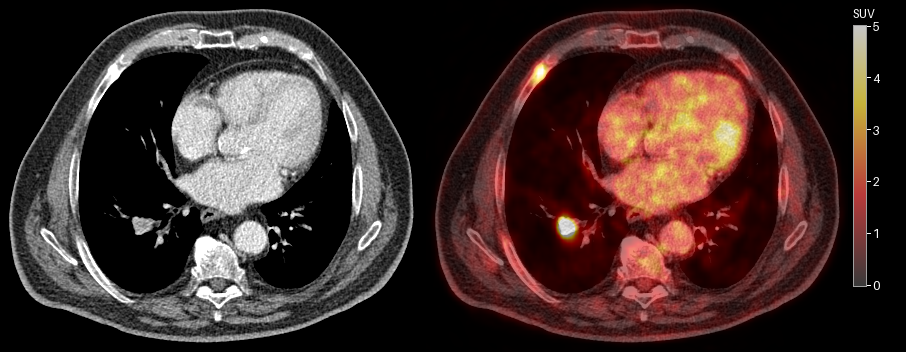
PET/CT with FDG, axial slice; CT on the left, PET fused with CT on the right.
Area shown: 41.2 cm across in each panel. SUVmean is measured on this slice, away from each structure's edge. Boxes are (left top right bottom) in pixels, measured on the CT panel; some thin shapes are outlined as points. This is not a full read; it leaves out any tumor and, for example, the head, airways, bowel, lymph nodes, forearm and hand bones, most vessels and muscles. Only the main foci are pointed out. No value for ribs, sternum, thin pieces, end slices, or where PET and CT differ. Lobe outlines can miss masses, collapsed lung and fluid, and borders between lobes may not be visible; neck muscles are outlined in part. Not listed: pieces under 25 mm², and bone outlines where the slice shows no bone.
Thoracic level.
| Structure | Location | Uptake |
|---|---|---|
| left lower lobe | (256 190 350 287) | SUVmean about 0.8 |
| right lower lobe | (79 171 201 293) | SUVmean about 0.6 |
| right middle lobe | (80 54 205 185) | SUVmean about 0.5 |
| left upper lobe | (288 102 352 193) | SUVmean about 0.5 |
| myocardium | outline 289,76 305,77 318,90 322,132 318,149 304,169 295,175 283,176 280,173 300,155 313,127 313,100 305,86 293,84 286,87 273,103 261,129 242,132 240,126 254,112 263,94 | SUVmean about 2.8 |
| left atrium | (192 154 278 209) | SUVmean about 2.4 |
| right atrium | (171 97 218 159) | SUVmean about 2.2 |
| left ventricle | (237 85 312 173) | SUVmean about 2.6 |
| right ventricle | (208 68 290 127) | SUVmean about 2.0 |
| aorta | (234 220 267 253) and (219 131 236 153) | SUVmean about 2.1 |
| left deep back muscles | (225 300 270 318) | SUVmean about 1.0 |
| right deep back muscles | (160 300 211 321) | SUVmean about 0.9 |
| left scapula | (358 221 381 250) | - |
| right scapula | (41 229 76 264) | - |
| sternum | (197 31 235 47) | - |
| vertebrae (parts of two levels) | (195 239 239 280) and (197 290 242 307) and (215 311 220 320) | SUVmean about 1.9 |
| right ribs | outline 121,57 127,59 127,66 108,85 93,112 88,115 89,102 102,77 and (69 154 78 207) and outline 79,242 84,243 94,264 111,287 133,301 115,298 92,276 80,255 and (190 271 197 290) | - |
| left ribs | (301 44 325 79) and (343 103 356 141) and (353 166 361 213) | - |
A focus of increased uptake lies in the right lung field, in or next to the right lower lobe, at (132 217 149 237); peak over SUV 5, where the scale ends.